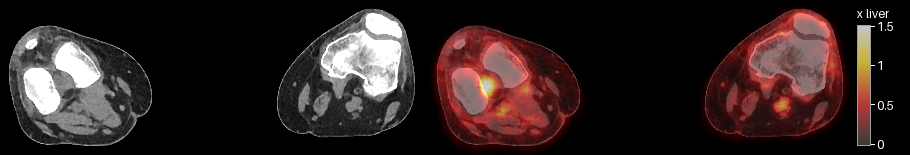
PET/CT with FDG, axial slice; left: CT; right: fused PET/CT.
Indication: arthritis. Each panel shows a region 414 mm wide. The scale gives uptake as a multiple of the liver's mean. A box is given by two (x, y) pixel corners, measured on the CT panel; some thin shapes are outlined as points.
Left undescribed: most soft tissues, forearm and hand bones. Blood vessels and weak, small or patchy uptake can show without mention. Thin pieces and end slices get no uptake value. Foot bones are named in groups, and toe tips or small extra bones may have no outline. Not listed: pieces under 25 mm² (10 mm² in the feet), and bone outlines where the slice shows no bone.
Level of the knees.
Outlined structures:
- Left femur: (322, 30)-(400, 97); mean uptake 0.1 times the liver's
- Right femur: (54, 43)-(99, 86) and (24, 67)-(59, 112); mean uptake 0.2 times the liver's
- Left patella: (366, 12)-(400, 37); mean uptake 0.2 times the liver's
- Right patella: (25, 38)-(35, 46)
There is a focus of increased uptake in the right knee region, next to the right femur (peak over 1.5 x liver, where the scale ends), at (51, 77)-(66, 96). A blood vessel, other physiologic uptake, inflammation or a lesion can look like this.